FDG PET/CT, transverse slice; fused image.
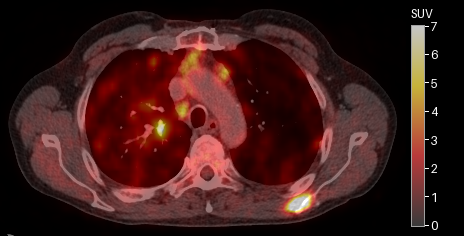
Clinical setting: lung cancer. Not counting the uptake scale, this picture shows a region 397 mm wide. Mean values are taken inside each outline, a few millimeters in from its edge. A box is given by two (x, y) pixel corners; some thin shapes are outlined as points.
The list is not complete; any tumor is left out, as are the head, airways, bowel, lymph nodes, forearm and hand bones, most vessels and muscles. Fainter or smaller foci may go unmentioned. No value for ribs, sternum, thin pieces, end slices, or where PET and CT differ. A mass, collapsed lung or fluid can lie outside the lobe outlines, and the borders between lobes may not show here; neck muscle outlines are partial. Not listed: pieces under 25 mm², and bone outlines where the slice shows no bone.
The slice passes through the chest.
Outlined structures:
- Left lower lobe: (230, 149)-(309, 185); SUVmean 1.0
- Right lower lobe: (141, 158)-(182, 186) and (112, 173)-(131, 185)
- Left upper lobe: (216, 42)-(322, 161); SUVmean 0.8
- Right upper lobe: (86, 50)-(174, 177) and (143, 124)-(191, 169) and (160, 93)-(172, 114) and (173, 50)-(183, 60); SUVmean 1.4
- Aorta: (189, 69)-(245, 146); SUVmean 1.4
- Left deep back muscles: (213, 190)-(248, 211); SUVmean 0.9
- Right deep back muscles: (167, 190)-(203, 212); SUVmean 0.9
- Left scapula: outline (357, 132) (365, 132) (367, 135) (360, 144) (351, 149) (347, 165) (334, 179) (319, 189) (314, 200) (298, 212) (303, 201) (332, 178) (346, 163) (350, 137)
- Right scapula: outline (44, 134) (54, 135) (58, 139) (61, 161) (65, 169) (112, 209) (92, 204) (92, 193) (64, 171) (59, 162) (57, 149) (44, 144)
- Sternum: (175, 27)-(222, 49)
- Vertebrae (parts of two levels): (170, 137)-(241, 197) and (205, 201)-(212, 211); SUVmean 2.0
- Right ribs: (78, 84)-(91, 129) and (83, 150)-(103, 183) and outline (186, 159) (188, 161) (188, 164) (189, 165) (189, 168) (187, 173) (183, 176) (178, 177) (175, 180) (175, 183) (170, 190) (166, 190) (161, 186) (160, 188) (158, 188) (154, 192) (154, 194) (153, 194) (151, 197) (144, 198) (142, 200) (135, 200) (134, 201) (126, 201) (123, 200) (122, 198) (118, 197) (118, 196) (115, 194) (116, 190) (126, 190) (127, 189) (130, 190) (142, 190) (143, 189) (152, 189) (153, 187) (162, 186) (163, 184) (168, 183) (178, 175) (182, 169)
- Left ribs: (307, 75)-(325, 108) and (321, 129)-(331, 163) and (226, 160)-(236, 175) and (286, 175)-(314, 197)
Focal uptake in the chest, left of the midline, next to a left rib, at (284, 191)-(311, 212): peak above SUV 7, the top of the scale. There is a focus of increased uptake in the right lung field, in or next to the right upper lobe (peak above SUV 7, the top of the scale), at (140, 117)-(171, 146). A focus of increased uptake lies in the chest, right of the midline, next to the right upper lobe, at (174, 101)-(188, 118); peak SUV 5.3 in this picture. There is a focus of increased uptake in the chest, left of the midline, next to the left upper lobe and the aorta (peak SUV 4.8 in this picture), at (217, 63)-(230, 80). A focus of increased uptake lies in the chest, right of the midline, next to the sternum, at (180, 48)-(202, 83); peak SUV 4.7 in this picture. There is a focus of increased uptake in the right lung field, in or next to the right upper lobe (peak SUV 3.7 in this picture), at (150, 57)-(156, 66).